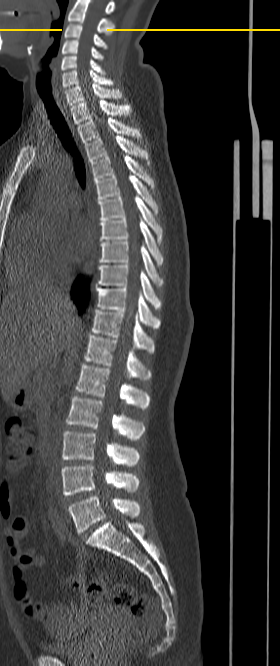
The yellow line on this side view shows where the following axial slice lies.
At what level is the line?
The line runs through the body of C3.
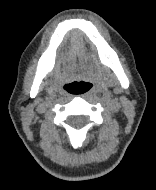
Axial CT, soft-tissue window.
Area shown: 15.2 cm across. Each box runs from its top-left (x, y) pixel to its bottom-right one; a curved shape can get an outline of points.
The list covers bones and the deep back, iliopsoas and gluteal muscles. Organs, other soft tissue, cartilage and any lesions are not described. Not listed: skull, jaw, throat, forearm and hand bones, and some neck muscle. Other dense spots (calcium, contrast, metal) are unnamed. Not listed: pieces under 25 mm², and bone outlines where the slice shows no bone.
On this slice:
Part of C2: (63, 123) to (91, 147)
C3 vertebra: (54, 98) to (101, 123)